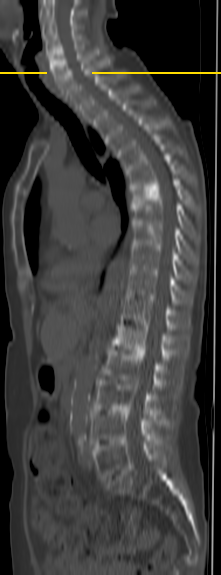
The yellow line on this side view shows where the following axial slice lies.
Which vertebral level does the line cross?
The line crosses the C6 vertebral body.
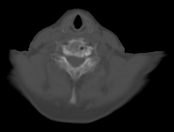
Axial CT, bone window.
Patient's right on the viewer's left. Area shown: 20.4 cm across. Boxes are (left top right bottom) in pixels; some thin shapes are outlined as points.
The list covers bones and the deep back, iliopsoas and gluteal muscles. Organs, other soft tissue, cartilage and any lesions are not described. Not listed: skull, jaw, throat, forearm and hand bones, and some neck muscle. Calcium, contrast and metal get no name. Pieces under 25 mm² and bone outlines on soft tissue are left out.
Labeled structures:
C6 vertebra: (55 39 97 56)
Part of C7: (51 53 99 79)
Part of T1: (70 90 75 103)
Left deep back muscles (part): (79 76 99 97)
Right deep back muscles (part): (48 70 67 93)